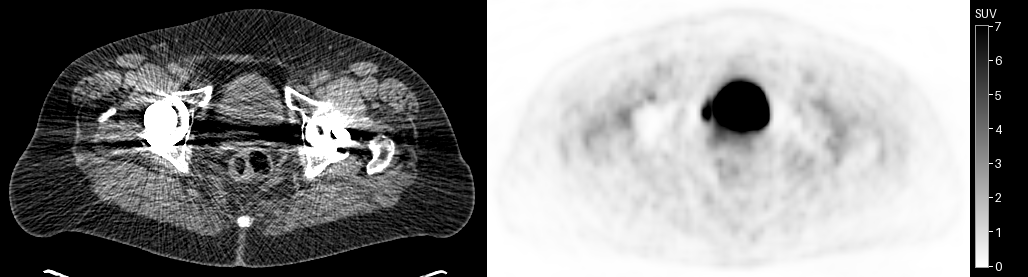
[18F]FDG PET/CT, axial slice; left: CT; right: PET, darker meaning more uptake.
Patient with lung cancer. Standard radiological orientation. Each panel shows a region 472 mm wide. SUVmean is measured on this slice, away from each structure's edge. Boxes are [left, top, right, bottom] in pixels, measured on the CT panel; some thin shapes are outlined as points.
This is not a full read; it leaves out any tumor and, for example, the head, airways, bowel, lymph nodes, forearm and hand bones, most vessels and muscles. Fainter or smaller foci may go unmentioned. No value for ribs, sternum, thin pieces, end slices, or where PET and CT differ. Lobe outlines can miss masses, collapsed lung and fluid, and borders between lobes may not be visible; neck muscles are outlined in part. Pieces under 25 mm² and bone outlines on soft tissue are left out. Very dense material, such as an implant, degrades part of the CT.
Pelvis.
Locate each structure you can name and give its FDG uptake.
| Structure | Location | Uptake |
|---|---|---|
| urinary bladder | [218, 73, 282, 122] | peak above SUV 7, the top of the scale |
| left femoral artery | [319, 71, 329, 79] | - |
| right femoral artery | [168, 63, 178, 73] | - |
| left femoral vein | [309, 75, 320, 87] | - |
| right external iliac or femoral vein | [178, 69, 188, 80] | - |
| left gluteus maximus | [268, 171, 406, 233] | SUVmean 0.7 |
| right gluteus maximus | [85, 158, 218, 233] | SUVmean 0.7 |
| left iliopsoas | [324, 78, 360, 103] | SUVmean 1.1 |
| right iliopsoas | [136, 64, 169, 85] | SUVmean 1.0 |
| left hip bone | outline 285,86 311,100 330,103 313,127 324,143 344,157 317,176 305,176 307,163 301,153 305,129 302,118 285,102 | SUVmean 1.2 |
| right hip bone | [145, 86, 212, 173] | SUVmean 0.8 |
| coccyx or lowest sacrum | [238, 215, 250, 227] | - |
| left femur | [316, 112, 355, 149] and [368, 140, 394, 172] | SUVmean 1.1 |
| right femur | [143, 100, 177, 137] | SUVmean 0.4 |
Increased uptake in or close to the urinary bladder lies at [215, 79, 282, 136]; peak above SUV 7, the top of the scale.